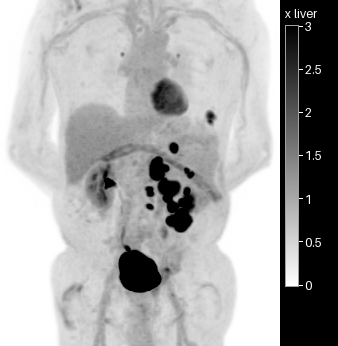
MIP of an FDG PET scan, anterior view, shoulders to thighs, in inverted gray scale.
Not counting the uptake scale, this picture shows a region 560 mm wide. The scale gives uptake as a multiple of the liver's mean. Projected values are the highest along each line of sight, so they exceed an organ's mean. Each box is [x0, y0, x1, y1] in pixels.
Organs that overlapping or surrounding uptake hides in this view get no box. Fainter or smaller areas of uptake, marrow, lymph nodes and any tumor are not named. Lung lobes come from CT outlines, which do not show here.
Visible uptake, head to foot:
Heart: [121, 67, 188, 123]; peak above the display maximum of 3 x liver
Liver: [62, 103, 167, 197]; around 1.2 on the scale as projected
Right kidney: [83, 161, 118, 219]; peak above the display maximum of 3 x liver
Bladder: [117, 249, 162, 294]; peak above the display maximum of 3 x liver
There is a focus of increased uptake over the spleen (peak above the display maximum of 3 x liver), at [168, 142, 177, 154]. A focus of increased uptake lies over the lower lobe of the left lung, at [204, 110, 214, 124]; up to 2.9 x liver.
Further areas of uptake project over the abdomen or pelvis at [161, 189, 193, 232], [148, 156, 180, 197], [183, 166, 195, 178], [144, 203, 153, 210] and [122, 244, 130, 251]; highest among them: peak above the display maximum of 3 x liver.